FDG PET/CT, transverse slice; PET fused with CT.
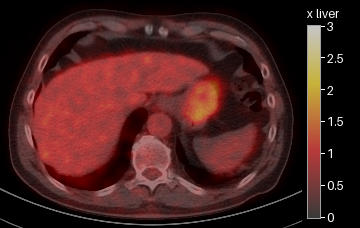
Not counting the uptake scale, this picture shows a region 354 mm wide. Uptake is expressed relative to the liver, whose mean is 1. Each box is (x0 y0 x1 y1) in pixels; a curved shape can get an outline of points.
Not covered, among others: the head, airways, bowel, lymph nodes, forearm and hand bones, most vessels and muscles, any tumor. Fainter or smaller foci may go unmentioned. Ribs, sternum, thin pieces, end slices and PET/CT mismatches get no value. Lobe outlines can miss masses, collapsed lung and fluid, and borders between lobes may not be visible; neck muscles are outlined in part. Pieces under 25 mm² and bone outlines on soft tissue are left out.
Level of the lung bases and upper abdomen.
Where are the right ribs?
At (38 55 47 71) and (28 90 33 104) and (25 126 32 146) and (49 177 66 191) and (97 185 116 195).
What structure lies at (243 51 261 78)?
Left upper lobe.
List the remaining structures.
Aorta: (146 112 171 136); mean uptake 0.7 times the liver's
Spleen: (193 124 254 170); mean uptake 0.6 times the liver's
Left deep back muscles: (155 186 202 206); mean uptake 0.3 times the liver's
Right lower lobe: outline 141,110 145,111 145,118 130,144 128,164 120,177 112,183 98,189 77,188 68,186 49,173 48,167 58,176 80,179 103,169 116,157 127,121; mean uptake 0.3 times the liver's
Right deep back muscles: (107 187 147 204); mean uptake 0.4 times the liver's
Stomach: (167 79 217 129); mean uptake 1.2 times the liver's
Inferior vena cava: (126 102 137 113)
Left ribs: (261 64 268 78) and (268 94 274 107) and (269 126 275 141) and outline 170,169 177,176 202,189 203,192 195,193 188,189 176,178 169,175 168,172 and (237 173 254 187)
Liver: (32 52 207 174); here 0.9 times the whole liver's mean
Left lower lobe: (185 165 225 186) and (177 147 184 159)
Right middle lobe: outline 76,33 80,34 71,42 69,49 59,54 52,65 47,66 50,57 59,44 70,35
Vertebra: (125 142 176 189); mean uptake 0.6 times the liver's